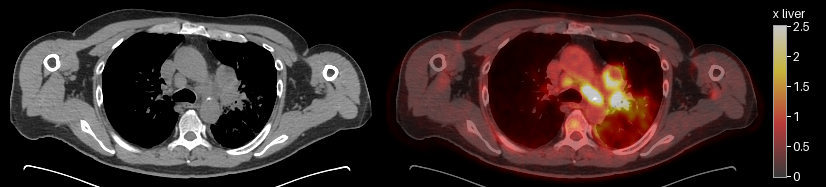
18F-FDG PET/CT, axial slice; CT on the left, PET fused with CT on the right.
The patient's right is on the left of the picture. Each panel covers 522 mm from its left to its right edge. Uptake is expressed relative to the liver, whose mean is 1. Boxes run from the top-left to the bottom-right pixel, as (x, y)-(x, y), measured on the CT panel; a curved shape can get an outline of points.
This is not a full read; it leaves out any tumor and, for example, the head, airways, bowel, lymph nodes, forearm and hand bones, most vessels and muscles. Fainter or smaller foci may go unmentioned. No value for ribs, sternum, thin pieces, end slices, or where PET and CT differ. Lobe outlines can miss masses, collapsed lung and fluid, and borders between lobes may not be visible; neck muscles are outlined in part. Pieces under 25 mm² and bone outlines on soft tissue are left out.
The slice passes through the chest.
| Structure | Location | Uptake |
|---|---|---|
| lower lobe of the left lung | outline (211, 125) (214, 126) (214, 129) (224, 139) (227, 134) (227, 143) (241, 143) (244, 139) (248, 138) (249, 133) (252, 134) (252, 137) (236, 146) (226, 146) (216, 140) | - |
| lower lobe of the right lung | (132, 123)-(173, 147) | - |
| upper lobe of the left lung | (208, 42)-(275, 133) | about 0.3 x liver |
| upper lobe of the right lung | (102, 35)-(182, 142) | about 0.2 x liver |
| aorta | (176, 48)-(209, 87) and (200, 97)-(219, 122) | about 0.9 x liver |
| pulmonary artery | (214, 81)-(229, 100) | - |
| left paraspinal muscles | (193, 146)-(216, 162) | about 0.5 x liver |
| right paraspinal muscles | (162, 146)-(186, 160) | about 0.5 x liver |
| left humerus | (323, 65)-(337, 80) | about 0.3 x liver |
| right humerus | (43, 54)-(60, 71) | about 0.3 x liver |
| left scapula | (255, 135)-(287, 155) | - |
| right scapula | outline (82, 120) (88, 124) (95, 136) (106, 148) (114, 151) (112, 153) (104, 149) (91, 134) (82, 129) | - |
| sternum | (180, 23)-(208, 35) | - |
| vertebra | (169, 111)-(209, 149) | about 1.1 x liver |
| right ribs | (113, 39)-(122, 47) and (96, 62)-(103, 73) and (96, 86)-(102, 105) and (112, 134)-(138, 152) | - |
| left ribs | (263, 44)-(272, 50) and (275, 59)-(282, 68) and (277, 79)-(282, 96) and outline (269, 123) (271, 124) (267, 134) (260, 143) (248, 152) (240, 154) (226, 152) (249, 144) and (202, 127)-(204, 134) | - |
An area of increased uptake lies in the chest, left of the midline, next to the upper lobe of the left lung and the pulmonary artery, covering (216, 66)-(258, 117); peak above the display maximum of 2.5 x liver. Focal uptake in the chest, left of the midline, next to the aorta and the pulmonary artery, at (194, 84)-(216, 103): peak above the display maximum of 2.5 x liver. There is a focus of increased uptake in the chest, near the midline, next to the aorta (up to 1.7 x liver), at (178, 78)-(189, 85). Focal uptake at the edge of the lower lobe of the left lung, at (209, 127)-(215, 134): up to 1.5 x liver.